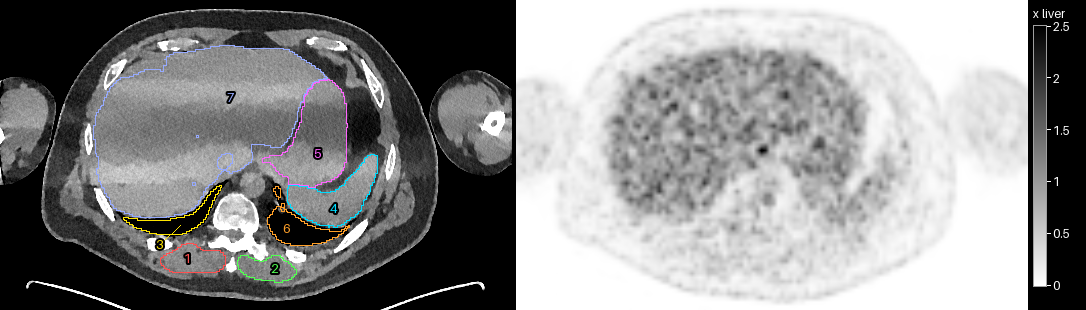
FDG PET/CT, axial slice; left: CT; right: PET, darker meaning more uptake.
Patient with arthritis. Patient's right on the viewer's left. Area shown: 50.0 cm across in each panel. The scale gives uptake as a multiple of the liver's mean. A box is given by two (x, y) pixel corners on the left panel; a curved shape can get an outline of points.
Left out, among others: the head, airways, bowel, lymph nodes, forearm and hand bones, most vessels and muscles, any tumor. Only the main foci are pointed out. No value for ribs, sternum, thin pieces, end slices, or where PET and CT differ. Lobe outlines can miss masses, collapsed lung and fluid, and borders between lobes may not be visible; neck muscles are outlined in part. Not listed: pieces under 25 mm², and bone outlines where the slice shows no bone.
Level of the lung bases and upper abdomen.
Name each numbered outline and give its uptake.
1: right deep back muscles, mean uptake 0.4 times the liver's
2: left deep back muscles, mean uptake 0.3 times the liver's
3: right lower lobe, mean uptake 0.4 times the liver's
4: spleen, mean uptake 0.8 times the liver's
5: stomach, mean uptake 1.0 times the liver's
6: left lower lobe, mean uptake 0.3 times the liver's
7: liver, mean uptake on this slice 1.0 times the whole liver's mean
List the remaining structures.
Aorta: (239, 172)-(264, 197); mean uptake 0.6 times the liver's
Inferior vena cava: (218, 154)-(231, 168)
Left humerus: (482, 111)-(506, 134); mean uptake 0.2 times the liver's
Right humerus: (0, 128)-(3, 142)
Vertebrae (parts of two levels): (213, 192)-(258, 233) and (210, 237)-(266, 259) and (227, 261)-(234, 271); mean uptake 0.5 times the liver's
Right ribs: (104, 60)-(125, 88) and (84, 124)-(91, 154) and (95, 189)-(115, 220) and (145, 238)-(173, 250)
Left ribs: (365, 66)-(384, 106) and (386, 144)-(394, 179) and (335, 218)-(367, 251) and (284, 250)-(310, 262)